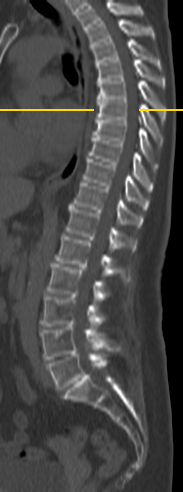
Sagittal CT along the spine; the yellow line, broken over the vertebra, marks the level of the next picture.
The slice is at T7.
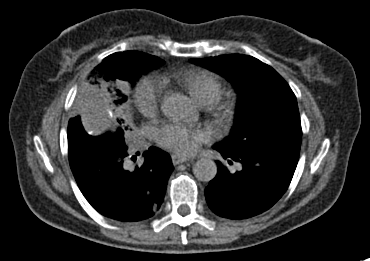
Axial CT, soft-tissue window.
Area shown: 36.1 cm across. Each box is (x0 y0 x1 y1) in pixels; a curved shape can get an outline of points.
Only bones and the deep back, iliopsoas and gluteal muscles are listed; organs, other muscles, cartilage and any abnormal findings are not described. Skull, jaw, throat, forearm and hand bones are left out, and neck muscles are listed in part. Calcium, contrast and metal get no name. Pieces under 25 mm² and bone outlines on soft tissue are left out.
Anatomy:
Part of T6: (182 231 185 243)
T7 vertebra: (154 176 213 230)
Left 4th rib: (245 47 270 64)
Left 5th rib: (290 82 299 96)
Left 6th rib: (300 114 309 133)
Left 7th rib: (286 157 304 198)
Right 4th rib: (99 43 124 59)
Right 5th rib: (65 88 75 109)
Right 6th rib: (60 130 67 155)
Right 7th rib: outline 72,183 105,223 118,229 97,223 80,203
Sternum: (171 43 202 56)
Left scapula: (311 140 328 172)
Right scapula: (34 137 52 170)
Left deep back muscles: (188 225 225 239)
Right deep back muscles: (142 225 179 241)